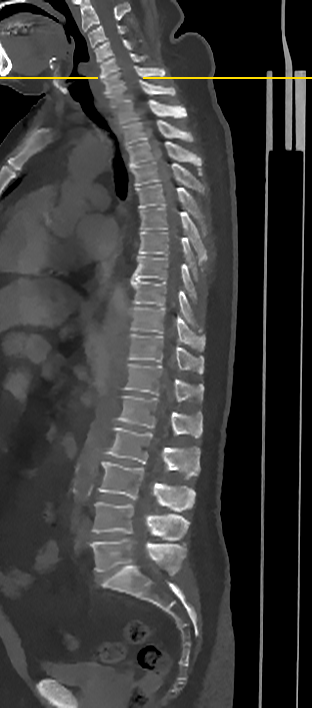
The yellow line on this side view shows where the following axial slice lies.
Level: C6.
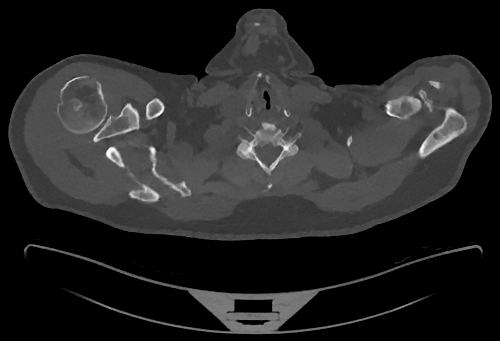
CT, axial slice, bone window.
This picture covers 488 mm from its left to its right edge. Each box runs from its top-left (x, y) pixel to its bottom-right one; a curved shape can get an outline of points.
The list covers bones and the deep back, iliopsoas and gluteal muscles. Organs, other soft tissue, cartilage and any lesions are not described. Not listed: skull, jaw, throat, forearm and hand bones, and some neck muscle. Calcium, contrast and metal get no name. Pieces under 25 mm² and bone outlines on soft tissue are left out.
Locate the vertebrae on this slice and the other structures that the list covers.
C6 vertebra at outline (267, 126) (281, 133) (289, 129) (283, 138) (287, 144) (290, 138) (300, 133) (301, 137) (295, 141) (298, 151) (294, 157) (281, 158) (276, 163) (283, 146) (253, 146) (251, 135) (246, 136) (245, 143) (238, 138) (245, 138) (246, 130) (255, 135) and (238, 155) to (255, 160). The part of C7 is at (236, 144) to (257, 157). Left clavicle at (381, 92) to (426, 118). Right clavicle: (147, 98) to (166, 118). The right humerus is at (58, 75) to (108, 134). The left scapula is at outline (448, 106) (463, 119) (467, 131) (415, 163) (416, 153) (425, 139) (447, 118) and (433, 83) to (450, 102). The right scapula is at outline (123, 96) (140, 115) (139, 131) (132, 136) (132, 143) (120, 146) (125, 150) (126, 158) (132, 159) (139, 172) (138, 156) (142, 152) (143, 157) (152, 162) (151, 171) (156, 176) (172, 185) (185, 185) (189, 197) (170, 195) (159, 203) (132, 197) (130, 192) (137, 188) (137, 182) (125, 168) (107, 157) (109, 141) (90, 141) (107, 116) (120, 114). Left deep back muscles (part) at (275, 159) to (305, 190). Right deep back muscles (part) at (226, 160) to (260, 192).